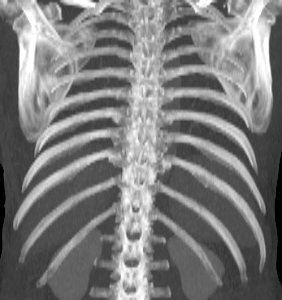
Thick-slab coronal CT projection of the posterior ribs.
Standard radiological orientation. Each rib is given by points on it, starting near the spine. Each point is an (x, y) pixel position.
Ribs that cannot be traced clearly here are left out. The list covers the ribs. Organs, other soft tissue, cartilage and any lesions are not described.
Right 2nd rib: (117, 7) (77, 20)
Left 2nd rib: (175, 4) (217, 12)
Right 3rd rib: (118, 17)
Left 3rd rib: (176, 13)
Right 4th rib: (119, 34) (98, 35)
Left 4th rib: (178, 31)
Right 5th rib: (119, 51) (98, 51)
Left 5th rib: (178, 51)
Right 6th rib: (119, 72) (97, 73) (77, 79)
Left 6th rib: (177, 71) (198, 68)
Right 7th rib: (117, 93) (96, 94) (75, 101)
Left 7th rib: (175, 92) (196, 91) (217, 97)
Right 8th rib: (116, 113) (95, 114) (73, 122)
Left 8th rib: (173, 115) (195, 115) (215, 123)
Right 9th rib: (114, 133) (93, 135) (71, 145)
Left 9th rib: (172, 138) (192, 140) (212, 152)
Right 10th rib: (112, 154) (91, 159) (69, 171)
Left 10th rib: (169, 162) (190, 167) (210, 180)
Right 11th rib: (109, 182) (87, 192) (65, 205)
Left 11th rib: (167, 190) (187, 200) (206, 214)
Right 12th rib: (106, 213) (84, 232) (61, 254)
Left 12th rib: (164, 219) (183, 235) (203, 257)